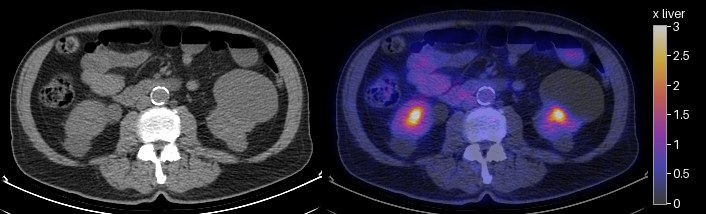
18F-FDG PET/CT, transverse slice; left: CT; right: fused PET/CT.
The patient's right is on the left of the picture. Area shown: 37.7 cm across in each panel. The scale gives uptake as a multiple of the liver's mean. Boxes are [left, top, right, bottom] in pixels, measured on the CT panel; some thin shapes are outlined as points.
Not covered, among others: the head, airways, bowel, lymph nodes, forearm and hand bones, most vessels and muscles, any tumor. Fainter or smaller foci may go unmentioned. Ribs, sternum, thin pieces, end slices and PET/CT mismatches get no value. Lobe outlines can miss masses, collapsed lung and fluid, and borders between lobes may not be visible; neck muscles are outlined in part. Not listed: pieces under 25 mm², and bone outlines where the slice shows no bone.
Abdomen.
The left kidney is at [209, 108, 253, 136], mean uptake 1.4 times the liver's. The right kidney is at [66, 100, 106, 140], mean uptake 1.6 times the liver's. The aorta is at [150, 86, 169, 103], mean uptake 0.7 times the liver's. The inferior vena cava is at [136, 96, 149, 108]. The left deep back muscles are at [167, 153, 216, 190], mean uptake 0.3 times the liver's. Right deep back muscles [103, 158, 153, 190]: mean uptake 0.3 times the liver's. The left psoas is at [179, 108, 196, 143], mean uptake 0.3 times the liver's. Right psoas, [119, 113, 134, 148], mean uptake 0.3 times the liver's. The vertebrae (parts of two levels) are at [142, 109, 179, 159] and [138, 145, 151, 158] and [142, 149, 155, 160] and [161, 149, 173, 160] and [156, 162, 164, 182].
Increased uptake in or close to the left kidney lies at [225, 109, 238, 121]; peak above 3 times the liver's mean, the top of the scale. On PET there is increased uptake at [81, 108, 95, 124], in or next to the right kidney (peak above 3 times the liver's mean, the top of the scale).